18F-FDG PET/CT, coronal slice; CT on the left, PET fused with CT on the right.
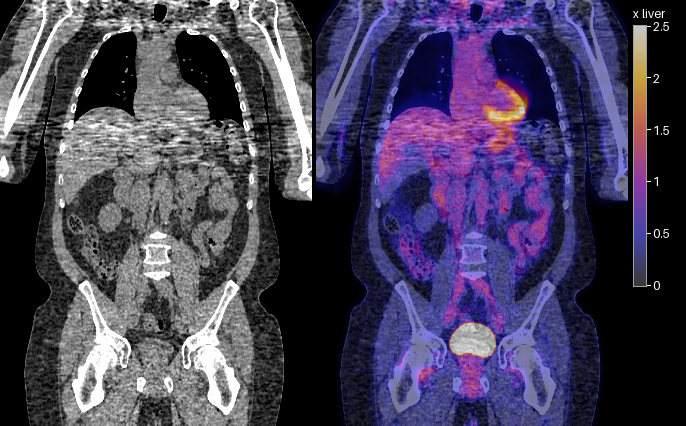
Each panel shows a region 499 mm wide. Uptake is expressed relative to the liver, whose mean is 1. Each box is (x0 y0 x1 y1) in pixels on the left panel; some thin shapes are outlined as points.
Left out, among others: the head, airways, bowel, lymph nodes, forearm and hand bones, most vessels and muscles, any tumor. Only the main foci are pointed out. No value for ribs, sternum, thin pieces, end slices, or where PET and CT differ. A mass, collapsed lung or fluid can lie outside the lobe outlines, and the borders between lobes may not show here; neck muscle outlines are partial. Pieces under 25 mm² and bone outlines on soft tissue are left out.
The plane lies in the middle of the trunk.
| Structure | Location | Uptake |
|---|---|---|
| urinary bladder | (138 337 172 355) | peak over 2.5 x liver, where the scale ends |
| right kidney | (97 205 120 232) | - |
| liver | (62 108 163 204) and (168 141 177 145) | here 0.9 times the whole liver's mean |
| left lower lobe | (210 111 242 125) | - |
| right lower lobe | (75 110 89 121) | - |
| right middle lobe | (76 82 134 115) | mean uptake 0.3 times the liver's |
| left upper lobe | (175 34 240 116) | mean uptake 0.3 times the liver's |
| right upper lobe | (84 34 135 85) | mean uptake 0.2 times the liver's |
| pancreas | (180 170 195 185) | mean uptake 0.7 times the liver's |
| stomach | (168 139 202 164) | mean uptake 0.9 times the liver's |
| left thyroid lobe | (169 0 173 9) | - |
| right thyroid lobe | (146 0 152 9) | - |
| myocardium | outline 182,86 193,86 201,91 207,101 209,111 207,121 201,128 185,134 171,131 167,123 167,116 177,127 189,127 199,122 202,118 202,101 190,91 175,94 177,89 | mean uptake 1.4 times the liver's |
| right atrium | (132 88 164 129) | mean uptake 1.0 times the liver's |
| left ventricle | (166 92 201 126) | mean uptake 1.5 times the liver's |
| aorta | (141 45 170 101) and (158 176 172 220) | mean uptake 1.0 times the liver's |
| left iliac artery | (174 296 180 306) and (181 312 184 321) | - |
| right iliac artery | (129 294 142 314) | - |
| left iliac vein | (155 278 171 299) and (174 316 185 333) | mean uptake 0.9 times the liver's |
| right iliac vein | (136 274 146 293) and (129 310 138 327) | mean uptake 1.0 times the liver's |
| inferior vena cava | (130 180 148 232) | mean uptake 0.8 times the liver's |
| portal and splenic vein | (124 160 140 175) and (175 174 181 179) | - |
| pulmonary artery | (159 63 176 81) | mean uptake 0.9 times the liver's |
| left gluteus medius | (230 296 249 358) | mean uptake 0.3 times the liver's |
| right gluteus medius | (59 297 81 365) | mean uptake 0.3 times the liver's |
| left gluteus minimus | (219 306 232 359) | mean uptake 0.4 times the liver's |
| right gluteus minimus | (80 296 92 346) | mean uptake 0.4 times the liver's |
| left iliopsoas | (172 242 225 331) | mean uptake 0.4 times the liver's |
| right iliopsoas | (92 246 139 333) | mean uptake 0.4 times the liver's |
| left ilium and acetabulum | outline 230,280 237,285 237,289 226,304 219,324 215,329 217,344 213,346 206,344 198,350 193,350 189,354 189,368 185,368 181,356 183,343 190,335 203,328 212,317 221,301 226,284 | mean uptake 0.4 times the liver's |
| left pubic bone | (164 376 171 391) | - |
| right ilium and acetabulum | outline 83,281 88,281 99,314 107,327 122,338 125,338 128,343 129,358 126,366 120,364 120,359 116,352 115,355 109,347 100,346 94,340 96,339 96,325 94,324 90,304 79,287 | mean uptake 0.4 times the liver's |
| right pubic bone | (136 376 144 391) | - |
| left clavicle | (210 0 220 6) | - |
| right clavicle | (101 0 106 2) | - |
| left femur | (194 345 238 415) | mean uptake 0.3 times the liver's |
| right femur | (72 345 116 412) | mean uptake 0.3 times the liver's |
| left humerus | outline 252,0 273,0 276,3 277,34 290,69 302,118 311,142 311,169 309,171 311,183 309,188 304,191 298,185 298,179 302,172 302,149 297,127 268,42 259,26 251,21 249,17 249,6 | mean uptake 0.3 times the liver's |
| right humerus | outline 43,0 68,0 71,12 53,32 17,115 4,137 7,108 40,28 43,18 and (0 155 8 176) | mean uptake 0.2 times the liver's |
| left scapula | (230 0 238 9) | - |
| right scapula | (80 0 87 3) | - |
| vertebrae (parts of three levels) | (150 231 165 238) and (143 244 170 263) and (145 272 168 279) | mean uptake 0.6 times the liver's |
| right ribs | (118 26 129 33) and (103 34 109 40) and (91 50 96 58) and (82 69 87 77) and (75 86 81 96) and (71 104 75 112) and (68 120 72 129) and (60 143 64 153) and (59 174 62 183) and (60 199 62 207) | - |
| left ribs | (186 29 198 34) and (209 35 215 40) and (221 50 227 56) and (230 67 235 75) and (235 83 240 91) and (240 101 245 110) and (243 122 248 129) and (249 145 253 156) and (249 174 252 183) and (247 201 251 208) | - |
Increased uptake in or close to the urinary bladder lies at (133 324 178 356); peak over 2.5 x liver, where the scale ends. The bladder's area of uptake on PET is larger than its outline on the CT.